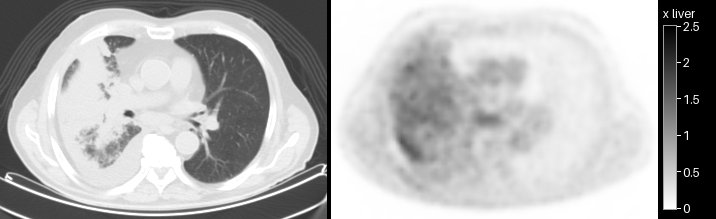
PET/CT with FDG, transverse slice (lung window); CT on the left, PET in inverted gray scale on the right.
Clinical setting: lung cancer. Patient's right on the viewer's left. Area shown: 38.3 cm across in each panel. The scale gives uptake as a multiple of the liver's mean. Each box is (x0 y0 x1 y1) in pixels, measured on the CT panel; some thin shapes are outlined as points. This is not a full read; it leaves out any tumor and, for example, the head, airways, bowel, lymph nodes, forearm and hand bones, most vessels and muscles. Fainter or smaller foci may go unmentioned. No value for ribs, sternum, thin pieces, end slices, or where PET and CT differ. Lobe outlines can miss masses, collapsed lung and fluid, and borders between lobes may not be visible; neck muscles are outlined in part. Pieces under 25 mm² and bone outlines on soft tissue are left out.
Thoracic level.
| Structure | Location | Uptake |
|---|---|---|
| left lower lobe | (184 118 266 182) | mean uptake 0.2 times the liver's |
| left upper lobe | (174 34 269 121) | mean uptake 0.2 times the liver's |
| right upper lobe | (104 36 133 52) | - |
| aorta | (141 59 169 86) and (175 131 198 154) | mean uptake 0.8 times the liver's |
| pulmonary artery | (115 91 167 109) and (170 59 191 91) and (206 119 216 128) | mean uptake 0.7 times the liver's |
| left deep back muscles | (165 183 193 198) | mean uptake 0.4 times the liver's |
| right deep back muscles | (132 183 156 199) | mean uptake 0.4 times the liver's |
| left scapula | outline 295,133 298,135 296,141 292,145 283,148 270,167 258,173 253,173 257,168 268,166 273,161 277,152 | - |
| right scapula | (26 126 57 165) | - |
| sternum | (147 27 173 39) | - |
| vertebrae (parts of two levels) | (148 138 175 166) and (148 170 156 178) and (165 171 174 178) and (149 177 174 191) | - |
| right ribs | (81 28 105 43) and (48 77 56 115) and outline 52,141 72,169 72,175 75,181 60,164 and outline 143,159 148,169 146,174 135,184 132,190 116,192 114,190 116,188 124,185 139,172 | - |
| left ribs | (219 30 262 61) and (265 107 275 138) and (174 162 194 186) and outline 251,168 247,177 236,186 224,190 219,189 225,183 | - |
There is a focus of increased uptake in the chest, right of the midline (peak uptake 1.6 times the liver's mean), at (68 134 88 158). A focus of increased uptake lies in the chest, right of the midline, at (80 111 86 116); peak uptake 1.4 times the liver's mean. There is a focus of increased uptake in the chest, right of the midline (peak uptake 1.4 times the liver's mean), at (89 116 96 120).